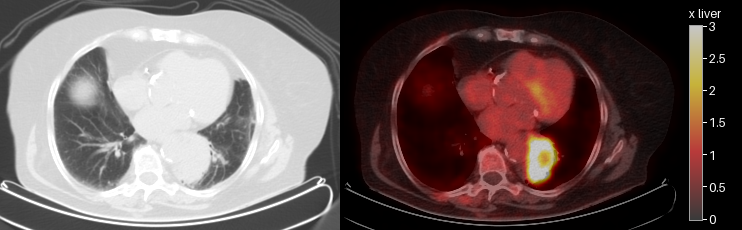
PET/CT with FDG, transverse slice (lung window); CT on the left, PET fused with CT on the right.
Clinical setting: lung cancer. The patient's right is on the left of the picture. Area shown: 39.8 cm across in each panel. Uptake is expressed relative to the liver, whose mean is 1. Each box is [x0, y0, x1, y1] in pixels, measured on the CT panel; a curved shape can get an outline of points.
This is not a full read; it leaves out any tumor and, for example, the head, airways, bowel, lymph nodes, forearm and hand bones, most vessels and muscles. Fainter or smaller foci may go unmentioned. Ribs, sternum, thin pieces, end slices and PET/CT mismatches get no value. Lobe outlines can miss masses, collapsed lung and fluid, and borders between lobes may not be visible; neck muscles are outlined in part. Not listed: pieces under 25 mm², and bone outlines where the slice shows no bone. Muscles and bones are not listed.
Thoracic level.
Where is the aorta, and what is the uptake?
At [162, 139, 182, 164] and [152, 87, 164, 100]; mean uptake 0.9 times the liver's.
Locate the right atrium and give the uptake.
At [115, 70, 146, 109]; mean uptake 0.9 times the liver's.
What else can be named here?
Right middle lobe: [54, 47, 126, 119]; mean uptake 0.4 times the liver's
Left atrium: [136, 102, 190, 137]; mean uptake 0.9 times the liver's
Left upper lobe: [198, 79, 256, 157]; mean uptake 0.3 times the liver's
Right ventricle: [159, 51, 200, 79]; mean uptake 0.8 times the liver's
Left lower lobe: outline 210,144 229,149 236,156 242,157 238,168 228,178 210,187 195,189 185,186 177,177 177,172 181,169 182,178 190,185 205,179 214,161 214,151; mean uptake 0.3 times the liver's
Left ventricle: [173, 68, 218, 114]; mean uptake 1.2 times the liver's
Myocardium: outline 201,61 220,64 228,81 222,107 206,121 199,121 194,115 206,111 216,100 219,87 216,73 207,67 199,72 187,88 177,84 178,79; mean uptake 1.0 times the liver's
Right lower lobe: [53, 102, 146, 189]; mean uptake 0.3 times the liver's
An area of increased uptake lies in the chest, left of the midline, next to the left lower lobe and the left upper lobe, covering [182, 135, 213, 184]; peak above 3 times the liver's mean, the top of the scale.